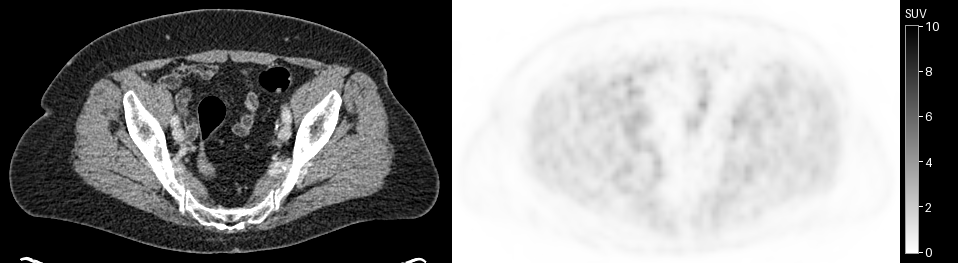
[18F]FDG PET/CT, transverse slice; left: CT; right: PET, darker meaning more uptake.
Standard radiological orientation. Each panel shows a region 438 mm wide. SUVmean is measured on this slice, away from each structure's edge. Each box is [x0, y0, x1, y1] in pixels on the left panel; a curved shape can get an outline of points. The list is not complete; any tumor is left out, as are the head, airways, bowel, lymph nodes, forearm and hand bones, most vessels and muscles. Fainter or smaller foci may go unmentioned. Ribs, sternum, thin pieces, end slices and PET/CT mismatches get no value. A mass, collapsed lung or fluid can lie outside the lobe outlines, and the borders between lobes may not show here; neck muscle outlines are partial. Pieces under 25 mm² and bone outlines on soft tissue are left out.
Pelvic level.
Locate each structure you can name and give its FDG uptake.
[{"structure": "left iliac artery", "location": "[282, 104, 290, 123]"}, {"structure": "right iliac artery", "location": "[171, 114, 178, 126]"}, {"structure": "left external iliac vein", "location": "[279, 122, 290, 141]"}, {"structure": "right iliac vein", "location": "[172, 125, 184, 141]"}, {"structure": "left gluteus maximus", "location": "outline 385,159 381,183 373,189 323,204 291,220 274,221 286,207 319,185 354,168", "uptake": "SUVmean 1.0"}, {"structure": "right gluteus maximus", "location": "outline 77,161 116,174 170,202 187,216 190,223 166,220 92,186 77,169", "uptake": "SUVmean 1.0"}, {"structure": "left gluteus medius", "location": "[311, 87, 385, 180]", "uptake": "SUVmean 1.3"}, {"structure": "right gluteus medius", "location": "[77, 94, 153, 181]", "uptake": "SUVmean 1.3"}, {"structure": "left gluteus minimus", "location": "outline 348,87 355,91 353,123 333,146 325,149 345,113 343,94", "uptake": "SUVmean 1.1"}, {"structure": "right gluteus minimus", "location": "outline 108,88 118,93 122,123 138,147 139,155 129,150 112,129 105,109", "uptake": "SUVmean 1.2"}, {"structure": "left iliopsoas", "location": "[291, 68, 341, 118]", "uptake": "SUVmean 1.4"}, {"structure": "right iliopsoas", "location": "[122, 73, 171, 123]", "uptake": "SUVmean 1.6"}, {"structure": "left ilium", "location": "outline 333,90 341,98 335,127 318,152 305,162 295,183 276,207 274,196 288,177 300,124 305,114", "uptake": "SUVmean 1.4"}, {"structure": "right ilium", "location": "outline 128,91 133,91 139,103 161,127 168,160 176,180 184,188 182,204 163,186 129,133 123,104", "uptake": "SUVmean 1.4"}, {"structure": "sacrum", "location": "[186, 191, 273, 229]", "uptake": "SUVmean 1.1"}]